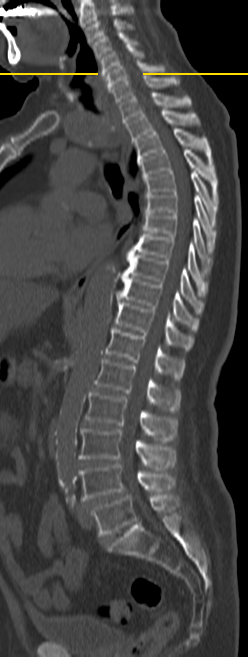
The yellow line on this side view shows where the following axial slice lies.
The slice is at C6.
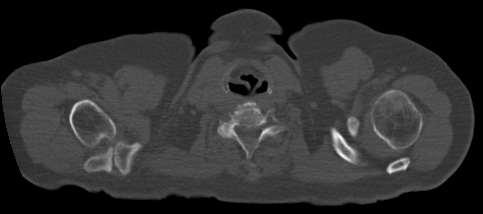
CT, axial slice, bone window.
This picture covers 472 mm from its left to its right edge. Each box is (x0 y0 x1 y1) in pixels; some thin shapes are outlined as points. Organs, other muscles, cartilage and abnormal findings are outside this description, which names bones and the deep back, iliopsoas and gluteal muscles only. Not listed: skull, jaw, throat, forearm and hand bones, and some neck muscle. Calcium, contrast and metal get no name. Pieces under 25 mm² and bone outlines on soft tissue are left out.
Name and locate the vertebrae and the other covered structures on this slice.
[{"structure": "part of C5", "location": "(238 101 253 107)"}, {"structure": "C6 vertebra", "location": "outline 254,103 261,114 273,111 265,117 267,120 263,124 233,126 234,133 250,149 248,159 240,143 233,137 221,136 218,126 220,120 227,123 235,111 250,108"}, {"structure": "part of C7", "location": "(260 126 283 137)"}, {"structure": "left clavicle", "location": "(329 127 358 163)"}, {"structure": "right clavicle", "location": "(114 142 143 174)"}, {"structure": "left humerus", "location": "(370 90 422 150)"}, {"structure": "right humerus", "location": "(69 99 116 149)"}, {"structure": "left scapula", "location": "(387 158 409 174) and (347 117 358 138)"}, {"structure": "right scapula", "location": "(84 143 114 172)"}, {"structure": "left deep back muscles (part)", "location": "(258 143 287 171)"}, {"structure": "right deep back muscles (part)", "location": "(208 141 239 168)"}]